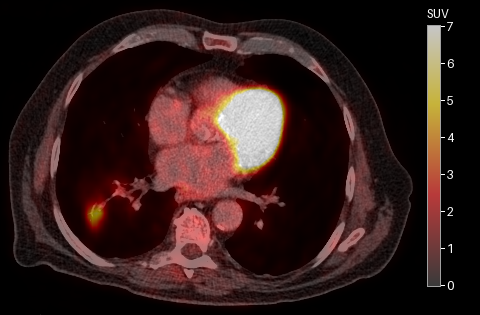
FDG PET/CT, axial slice; PET fused with CT.
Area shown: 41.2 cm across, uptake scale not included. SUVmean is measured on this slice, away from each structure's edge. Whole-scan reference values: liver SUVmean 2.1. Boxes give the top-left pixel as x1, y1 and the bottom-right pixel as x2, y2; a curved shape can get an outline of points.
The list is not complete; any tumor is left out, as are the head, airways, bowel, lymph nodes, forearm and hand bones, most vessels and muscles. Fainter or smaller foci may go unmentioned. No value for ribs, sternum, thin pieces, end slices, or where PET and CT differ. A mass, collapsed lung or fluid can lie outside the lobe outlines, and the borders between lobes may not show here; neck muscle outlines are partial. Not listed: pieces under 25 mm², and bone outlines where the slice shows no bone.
Thoracic level.
On this slice:
Lower lobe of the left lung: x1=226 y1=147 x2=348 y2=274; mean SUV 0.3, well below the liver
Lower lobe of the right lung: x1=56 y1=155 x2=175 y2=257; mean SUV 0.5, well below the liver
Middle lobe of the right lung: x1=59 y1=43 x2=209 y2=165; mean SUV 0.3, well below the liver
Upper lobe of the left lung: x1=239 y1=55 x2=348 y2=177; mean SUV 0.3, well below the liver
Heart muscle: x1=219 y1=90 x2=286 y2=163; above the display maximum of SUV 7
Left atrium: x1=159 y1=141 x2=241 y2=192; mean SUV 1.7, below the liver
Right atrium: x1=145 y1=90 x2=189 y2=145; mean SUV 1.6, below the liver
Left ventricle: x1=215 y1=103 x2=271 y2=155; above the display maximum of SUV 7
Right ventricle: x1=186 y1=73 x2=254 y2=111; mean SUV 2.0, similar to the liver
Aorta: x1=212 y1=200 x2=241 y2=229 and x1=190 y1=110 x2=211 y2=139; mean SUV 1.6, below the liver
Left paraspinal muscles: x1=195 y1=270 x2=238 y2=291; mean SUV 0.8
Right paraspinal muscles: x1=136 y1=266 x2=181 y2=285; mean SUV 1.1
Left scapula: x1=339 y1=228 x2=363 y2=250
Sternum: x1=201 y1=32 x2=235 y2=51
Vertebrae (parts of two levels): x1=150 y1=209 x2=217 y2=268 and x1=184 y1=269 x2=192 y2=276; mean SUV 1.9
Right ribs: x1=113 y1=39 x2=128 y2=52 and x1=65 y1=75 x2=81 y2=105 and x1=52 y1=138 x2=60 y2=177 and outline 55,209 72,234 90,252 114,265 98,265 85,259 59,228 and x1=140 y1=261 x2=146 y2=265
Left ribs: x1=307 y1=58 x2=328 y2=82 and x1=344 y1=107 x2=354 y2=140 and x1=346 y1=167 x2=354 y2=200 and outline 341,224 343,224 342,231 331,251 317,265 312,266 318,259 319,252 329,242 333,232
Focal uptake in the right lung field, in or next to the lower lobe of the right lung, at x1=87 y1=205 x2=103 y2=225: SUV up to 5.5 here.